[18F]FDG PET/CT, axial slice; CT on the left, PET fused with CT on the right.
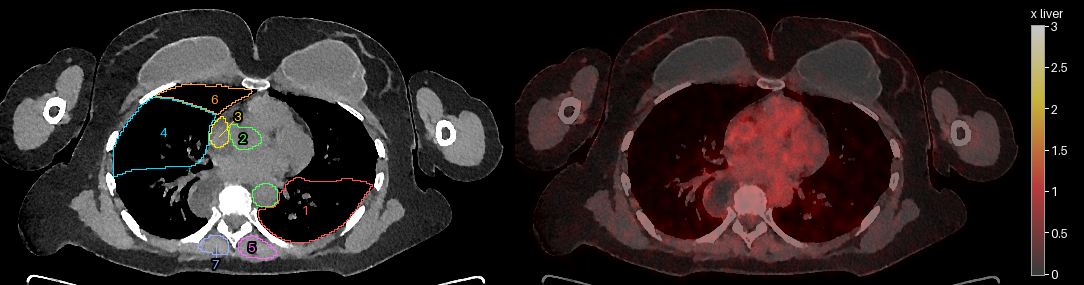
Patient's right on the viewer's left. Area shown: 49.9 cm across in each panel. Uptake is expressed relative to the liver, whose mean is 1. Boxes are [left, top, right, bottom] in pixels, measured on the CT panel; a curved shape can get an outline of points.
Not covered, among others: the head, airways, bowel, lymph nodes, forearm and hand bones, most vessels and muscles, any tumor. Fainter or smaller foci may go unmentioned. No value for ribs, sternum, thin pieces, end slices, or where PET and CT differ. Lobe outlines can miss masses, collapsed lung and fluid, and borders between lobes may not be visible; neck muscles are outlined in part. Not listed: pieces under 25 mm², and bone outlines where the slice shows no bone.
Thoracic level.
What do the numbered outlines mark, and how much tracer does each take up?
1: left lower lobe
2: aorta, mean uptake 0.8 times the liver's
3: right atrium, mean uptake 0.9 times the liver's
4: right middle lobe
5: left deep back muscles, mean uptake 0.4 times the liver's
6: right upper lobe, mean uptake 0.1 times the liver's
7: right deep back muscles, mean uptake 0.4 times the liver's
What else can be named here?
Right lower lobe: [115, 163, 211, 239]
Left upper lobe: [272, 91, 377, 183]; mean uptake 0.2 times the liver's
Myocardium: [272, 122, 314, 167]; mean uptake 0.5 times the liver's
Left atrium: [220, 147, 285, 180]; mean uptake 0.8 times the liver's
Left ventricle: [269, 138, 288, 155] and [292, 142, 299, 149]
Right ventricle: [248, 96, 293, 129]; mean uptake 0.8 times the liver's
Left humerus: [436, 120, 456, 145]; mean uptake 0.1 times the liver's
Right humerus: [43, 97, 65, 123]; mean uptake 0.2 times the liver's
Sternum: [242, 78, 269, 89]
Vertebrae (parts of two levels): [219, 189, 249, 214] and [218, 221, 226, 229] and [241, 223, 251, 229] and [218, 227, 249, 246]
Right ribs: [140, 82, 176, 103] and [107, 132, 117, 151] and [106, 173, 114, 194] and [121, 210, 145, 240] and outline 213,210 218,213 219,218 201,239 197,242 176,243 200,230 211,218
Left ribs: [338, 102, 362, 118] and [375, 139, 384, 157] and [375, 173, 384, 189] and [341, 205, 364, 234] and outline 254,210 258,222 268,233 299,248 285,248 266,239 249,219